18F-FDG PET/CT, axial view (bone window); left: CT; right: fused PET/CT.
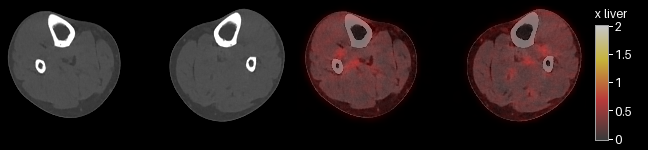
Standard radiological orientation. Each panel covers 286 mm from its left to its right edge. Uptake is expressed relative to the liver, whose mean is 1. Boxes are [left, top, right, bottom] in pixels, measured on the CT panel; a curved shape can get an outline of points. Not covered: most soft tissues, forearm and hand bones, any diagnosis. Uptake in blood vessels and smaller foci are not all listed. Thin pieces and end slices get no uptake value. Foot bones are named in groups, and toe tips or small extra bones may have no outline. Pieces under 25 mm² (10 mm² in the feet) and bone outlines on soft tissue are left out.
Lower legs.
The left fibula is at [245, 56, 257, 71]. The right fibula is at [35, 57, 46, 73]. The left tibia is at [213, 11, 241, 47], about 0.1 x liver. Right tibia, [47, 13, 74, 47], about 0.1 x liver.